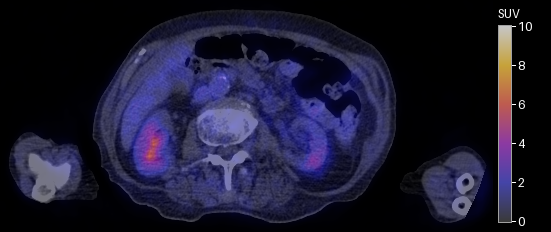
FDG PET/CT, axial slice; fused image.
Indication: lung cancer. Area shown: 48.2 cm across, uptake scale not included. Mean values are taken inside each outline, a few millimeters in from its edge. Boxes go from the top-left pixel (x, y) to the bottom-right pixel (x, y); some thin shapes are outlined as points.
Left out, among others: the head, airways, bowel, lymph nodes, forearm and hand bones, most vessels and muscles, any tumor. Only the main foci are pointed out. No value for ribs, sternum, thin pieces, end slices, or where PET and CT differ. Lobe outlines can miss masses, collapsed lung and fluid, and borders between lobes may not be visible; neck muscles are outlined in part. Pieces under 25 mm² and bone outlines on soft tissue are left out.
The slice passes through the abdomen.
| Structure | Location | Uptake |
|---|---|---|
| gallbladder | (166, 67) to (185, 86) | SUVmean 1.5 |
| left kidney | (283, 117) to (325, 169) | SUVmean 2.3 |
| right kidney | (134, 110) to (172, 175) | SUVmean 3.2 |
| liver | outline (186, 40) (193, 43) (190, 53) (179, 66) (165, 71) (172, 85) (167, 96) (142, 117) (130, 146) (125, 149) (120, 130) (129, 100) (145, 79) (151, 62) (169, 47) | SUVmean 1.7 |
| aorta | (209, 76) to (230, 96) | SUVmean 2.0 |
| inferior vena cava | (194, 87) to (210, 102) | - |
| left deep back muscles | (236, 160) to (288, 206) | SUVmean 0.8 |
| right deep back muscles | (168, 170) to (224, 204) | SUVmean 1.0 |
| left psoas | (259, 123) to (275, 147) | SUVmean 0.9 |
| right psoas | (182, 123) to (198, 158) | SUVmean 0.6 |
| right humerus | (27, 153) to (69, 188) | SUVmean 0.7 |
| vertebra | (197, 110) to (250, 146) and outline (240, 151) (247, 156) (233, 165) (230, 173) (230, 189) (226, 189) (225, 168) (221, 164) (214, 164) (210, 159) (202, 160) (209, 154) (230, 160) | SUVmean 1.2 |
On PET there is increased uptake at (144, 134) to (159, 162), in or next to the right kidney (peak SUV 6.0 in this picture).